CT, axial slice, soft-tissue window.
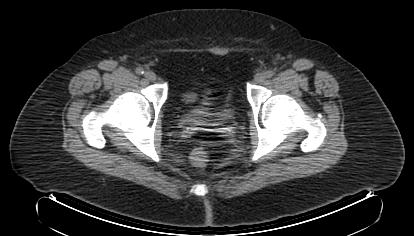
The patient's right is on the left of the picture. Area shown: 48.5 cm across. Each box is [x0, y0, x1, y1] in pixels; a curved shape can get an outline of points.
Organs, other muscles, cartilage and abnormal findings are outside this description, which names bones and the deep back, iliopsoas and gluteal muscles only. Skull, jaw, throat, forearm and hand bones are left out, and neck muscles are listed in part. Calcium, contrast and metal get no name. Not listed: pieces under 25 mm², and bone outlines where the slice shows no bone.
The slice passes through the pelvis.
[{"structure": "left hip bone around the acetabulum", "location": "[247, 84, 285, 159]"}, {"structure": "right hip bone around the acetabulum", "location": "outline 155,84 166,85 165,99 159,108 152,134 156,160 141,151 126,136 126,133 140,128 153,109 153,104 141,91"}, {"structure": "coccyx or lowest sacrum", "location": "[194, 185, 206, 194]"}, {"structure": "left femur", "location": "[262, 95, 325, 150]"}, {"structure": "right femur", "location": "[82, 92, 149, 147]"}, {"structure": "left gluteus maximus", "location": "outline 333,142 341,144 341,152 334,162 322,169 276,181 239,195 228,195 221,189 224,181 246,174 261,165 312,155"}, {"structure": "right gluteus maximus", "location": "outline 71,140 76,140 91,150 149,167 175,183 179,190 178,195 168,196 138,182 86,165 69,150"}, {"structure": "right gluteus medius", "location": "[70, 114, 80, 130]"}, {"structure": "left iliopsoas", "location": "[267, 70, 301, 99]"}, {"structure": "right iliopsoas", "location": "[110, 68, 140, 86]"}]